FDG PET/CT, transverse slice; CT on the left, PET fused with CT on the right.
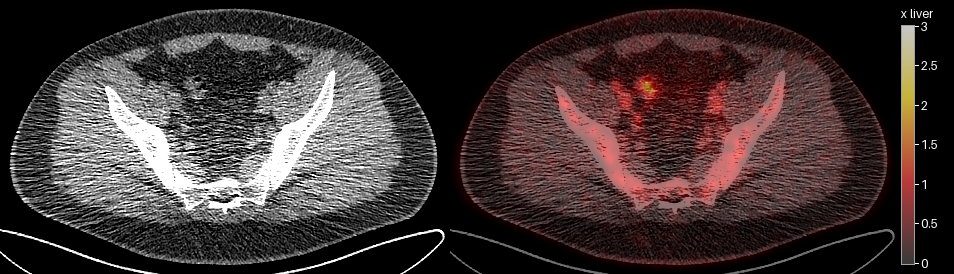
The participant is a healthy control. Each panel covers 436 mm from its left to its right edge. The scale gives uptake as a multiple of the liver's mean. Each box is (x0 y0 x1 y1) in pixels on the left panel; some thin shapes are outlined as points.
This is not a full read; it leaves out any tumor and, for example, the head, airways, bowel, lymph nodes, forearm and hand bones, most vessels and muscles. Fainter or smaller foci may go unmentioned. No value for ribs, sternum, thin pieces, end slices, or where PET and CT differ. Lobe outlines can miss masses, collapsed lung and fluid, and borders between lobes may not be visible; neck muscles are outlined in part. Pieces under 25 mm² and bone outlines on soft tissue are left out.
Pelvis.
[{"structure": "left iliac artery", "location": "(268 83 274 90)"}, {"structure": "right iliac artery", "location": "(160 82 170 91)"}, {"structure": "left iliac vein", "location": "(258 92 271 111)"}, {"structure": "right iliac vein", "location": "(168 92 180 107)"}, {"structure": "left deep back muscles", "location": "(237 205 253 216)"}, {"structure": "right deep back muscles", "location": "(204 209 217 215)"}, {"structure": "left gluteus maximus", "location": "(271 148 394 218)", "uptake": "mean uptake 0.2 times the liver's"}, {"structure": "right gluteus maximus", "location": "(55 148 177 221)", "uptake": "mean uptake 0.2 times the liver's"}, {"structure": "left gluteus medius", "location": "(309 66 388 167)", "uptake": "mean uptake 0.3 times the liver's"}, {"structure": "right gluteus medius", "location": "(58 83 122 159) and (131 165 139 170)", "uptake": "mean uptake 0.3 times the liver's"}, {"structure": "left gluteus minimus", "location": "(320 69 354 130)", "uptake": "mean uptake 0.2 times the liver's"}, {"structure": "right gluteus minimus", "location": "outline 89,80 99,88 106,110 136,150 115,141 98,124 87,96 86,83", "uptake": "mean uptake 0.2 times the liver's"}, {"structure": "left iliopsoas", "location": "(271 54 330 121)", "uptake": "mean uptake 0.3 times the liver's"}, {"structure": "right iliopsoas", "location": "(103 63 167 122)", "uptake": "mean uptake 0.3 times the liver's"}, {"structure": "left ilium", "location": "outline 332,68 334,85 330,110 324,121 311,132 288,175 272,188 269,162 275,137 284,125 304,116 312,107", "uptake": "mean uptake 0.7 times the liver's"}, {"structure": "right ilium", "location": "outline 107,85 127,108 162,132 170,149 173,187 168,188 160,181 134,140 112,118 104,90", "uptake": "mean uptake 0.7 times the liver's"}, {"structure": "sacrum", "location": "(174 154 270 213)", "uptake": "mean uptake 0.8 times the liver's"}]